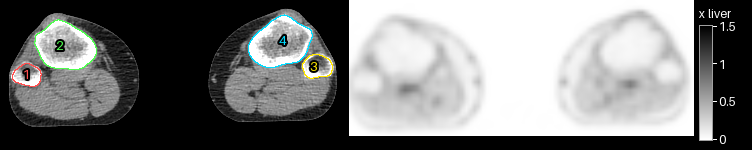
18F-FDG PET/CT, transverse slice; left: CT; right: PET, darker meaning more uptake.
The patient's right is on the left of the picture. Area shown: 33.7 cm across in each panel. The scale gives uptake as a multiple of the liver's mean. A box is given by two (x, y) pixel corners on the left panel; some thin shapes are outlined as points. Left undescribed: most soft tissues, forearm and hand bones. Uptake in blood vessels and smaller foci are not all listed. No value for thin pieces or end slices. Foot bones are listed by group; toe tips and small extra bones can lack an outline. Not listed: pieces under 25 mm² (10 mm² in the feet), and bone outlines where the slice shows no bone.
The slice passes through the lower legs.
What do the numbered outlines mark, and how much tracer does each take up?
1: right fibula, mean uptake 0.2 times the liver's
2: right tibia, mean uptake 0.1 times the liver's
3: left fibula, mean uptake 0.1 times the liver's
4: left tibia, mean uptake 0.1 times the liver's